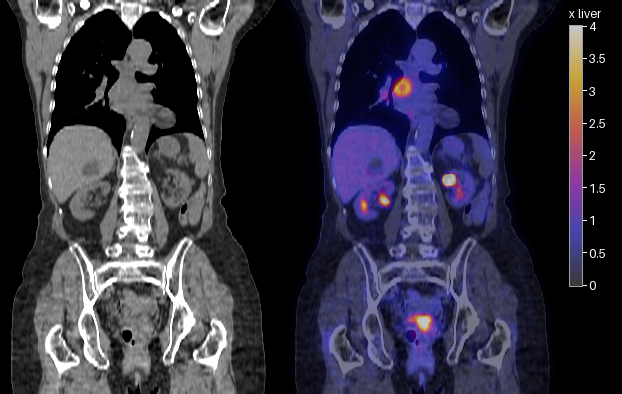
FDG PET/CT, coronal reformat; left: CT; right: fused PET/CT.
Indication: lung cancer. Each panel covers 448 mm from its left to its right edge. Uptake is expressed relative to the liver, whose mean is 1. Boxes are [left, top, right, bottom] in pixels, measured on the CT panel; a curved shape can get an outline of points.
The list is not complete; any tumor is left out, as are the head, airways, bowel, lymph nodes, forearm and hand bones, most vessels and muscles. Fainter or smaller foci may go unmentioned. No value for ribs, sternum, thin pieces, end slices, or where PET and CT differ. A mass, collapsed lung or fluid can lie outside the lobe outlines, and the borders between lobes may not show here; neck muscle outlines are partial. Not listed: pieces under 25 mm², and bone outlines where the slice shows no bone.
The plane lies in the middle of the trunk.
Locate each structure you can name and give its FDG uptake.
| Structure | Location | Uptake |
|---|---|---|
| left adrenal gland | [154, 150, 159, 158] | - |
| right adrenal gland | [111, 159, 114, 171] | - |
| left kidney | [161, 169, 195, 209] | mean uptake 0.9 times the liver's |
| right kidney | [70, 181, 110, 221] | mean uptake 1.3 times the liver's |
| liver | [47, 125, 113, 202] | here 1.0 times the whole liver's mean |
| left lower lobe | outline 154,97 158,97 163,103 170,103 171,106 183,106 184,109 191,109 192,113 198,113 198,121 203,137 199,137 199,134 194,133 193,130 171,130 170,133 161,133 160,137 152,140 148,149 146,149 153,125 155,128 172,128 176,124 176,113 173,112 173,109 169,108 168,105 163,105 162,102 155,102 | mean uptake 0.2 times the liver's |
| right lower lobe | [47, 88, 124, 149] | mean uptake 0.3 times the liver's |
| right middle lobe | [56, 94, 71, 102] | - |
| left upper lobe | [133, 13, 196, 112] | mean uptake 0.2 times the liver's |
| right upper lobe | [55, 9, 129, 96] | mean uptake 0.2 times the liver's |
| spleen | [185, 134, 208, 177] | mean uptake 0.6 times the liver's |
| stomach | [159, 138, 179, 155] | mean uptake 0.9 times the liver's |
| myocardium | [159, 113, 171, 124] | - |
| left atrium | [123, 94, 143, 108] | - |
| aorta | [130, 116, 149, 149] and [130, 41, 150, 65] | mean uptake 0.7 times the liver's |
| pulmonary artery | [144, 66, 155, 74] | - |
| left gluteus maximus | [229, 303, 230, 312] | - |
| right gluteus maximus | [36, 288, 50, 324] | mean uptake 0.3 times the liver's |
| left gluteus medius | [185, 247, 228, 318] | mean uptake 0.2 times the liver's |
| right gluteus medius | [44, 250, 78, 327] | mean uptake 0.3 times the liver's |
| left gluteus minimus | [188, 300, 201, 312] | - |
| left psoas | [153, 191, 166, 243] | mean uptake 0.2 times the liver's |
| right psoas | [101, 191, 116, 243] | mean uptake 0.3 times the liver's |
| left ilium, acetabulum and ischium | [163, 238, 194, 365] | mean uptake 0.2 times the liver's |
| right ilium, acetabulum and ischium | outline 72,244 77,244 80,247 85,259 90,263 91,271 94,275 94,287 97,293 91,309 97,325 99,349 108,360 107,368 97,368 96,365 86,359 84,352 84,341 78,327 78,319 84,309 82,275 75,256 70,252 | mean uptake 0.4 times the liver's |
| sacrum | [95, 260, 165, 293] | mean uptake 0.4 times the liver's |
| left clavicle | [173, 9, 181, 15] | - |
| right clavicle | [81, 0, 88, 8] | - |
| left femur | [194, 319, 225, 371] | mean uptake 0.1 times the liver's |
| right femur | [45, 325, 78, 374] | mean uptake 0.2 times the liver's |
| left humerus | [199, 0, 229, 33] | mean uptake 0.1 times the liver's |
| right humerus | [36, 0, 61, 24] | mean uptake 0.1 times the liver's |
| left scapula | [188, 13, 195, 21] | - |
| right scapula | [68, 3, 74, 15] and [48, 25, 57, 27] | - |
| vertebrae (parts of 8 levels) | [121, 3, 140, 21] and [123, 19, 134, 27] and [122, 153, 143, 171] and [122, 169, 149, 187] and [124, 191, 152, 209] and [124, 210, 151, 227] and [117, 228, 128, 237] and [134, 228, 147, 240] and [106, 244, 121, 255] and [136, 247, 152, 255] and [124, 256, 133, 262] | mean uptake 0.5 times the liver's |
| right ribs | [95, 3, 118, 12] and [75, 22, 83, 30] and [64, 38, 69, 46] and [56, 53, 60, 62] and [53, 66, 56, 74] and [51, 81, 55, 90] and [50, 100, 53, 112] and [46, 122, 50, 133] and [43, 147, 45, 155] and [48, 178, 51, 187] | - |
| left ribs | [141, 6, 147, 12] and [161, 13, 170, 21] and [177, 31, 183, 37] and [186, 47, 190, 55] and [192, 59, 195, 68] and [196, 75, 199, 83] and [197, 88, 201, 99] and [198, 106, 201, 118] and [202, 125, 206, 137] and [207, 150, 210, 158] and [208, 175, 211, 183] | - |
Increased uptake in or close to the left kidney lies at [158, 175, 172, 187] and [174, 184, 177, 196]; brightest of these: peak above 4 times the liver's mean, the top of the scale. On PET there is increased uptake at [77, 200, 83, 212] and [95, 194, 105, 205], in or next to the right kidney (brightest of these: peak above 4 times the liver's mean, the top of the scale).
A focus of increased uptake lies in the chest, near the midline, at [108, 75, 128, 96]; peak uptake 3.6 times the liver's mean. Focal uptake in the chest, right of the midline, next to the right lower lobe, at [97, 91, 105, 99]: peak uptake 1.6 times the liver's mean.
Further areas of uptake in the abdomen or pelvis: [125, 316, 148, 330]; peak above 4 times the liver's mean, the top of the scale.